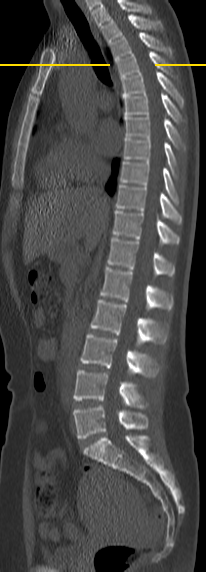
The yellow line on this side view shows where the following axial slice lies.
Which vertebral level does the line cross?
The line runs through the body of T4.
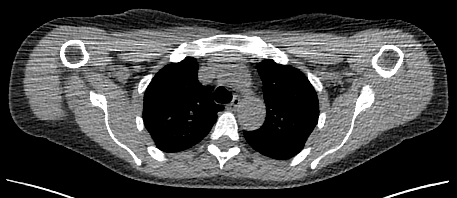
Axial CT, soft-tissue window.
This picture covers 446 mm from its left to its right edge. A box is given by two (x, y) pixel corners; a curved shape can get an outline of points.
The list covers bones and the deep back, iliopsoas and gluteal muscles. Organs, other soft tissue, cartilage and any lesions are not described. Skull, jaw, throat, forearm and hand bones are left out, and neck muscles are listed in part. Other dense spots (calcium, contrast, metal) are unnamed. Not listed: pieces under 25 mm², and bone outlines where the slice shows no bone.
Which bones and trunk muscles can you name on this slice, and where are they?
T4 vertebra: (212, 113)-(237, 140) and (207, 145)-(239, 166). The left 1st rib is at (272, 48)-(288, 64). Left 2nd rib at (309, 73)-(322, 90). The left 3rd rib is at (318, 114)-(325, 127). The left 4th rib is at (290, 148)-(309, 164). The right 1st rib is at (170, 44)-(185, 61). The right 2nd rib is at (138, 76)-(151, 92). Right 3rd rib: (136, 117)-(142, 130). The right 4th rib is at (149, 147)-(166, 160). Sternum: (201, 35)-(256, 52). Left humerus at (371, 44)-(403, 78). Right humerus at (60, 40)-(88, 68). Left scapula at outline (364, 85) (373, 91) (371, 104) (355, 117) (345, 141) (325, 154) (312, 167) (314, 159) (342, 142) (350, 128) (356, 101). Right scapula at outline (91, 92) (103, 95) (106, 102) (107, 120) (113, 135) (140, 160) (140, 163) (136, 163) (131, 154) (113, 139) (106, 125) (104, 112) (91, 101). The left deep back muscles are at (226, 156)-(255, 175). Right deep back muscles at (189, 154)-(217, 173).